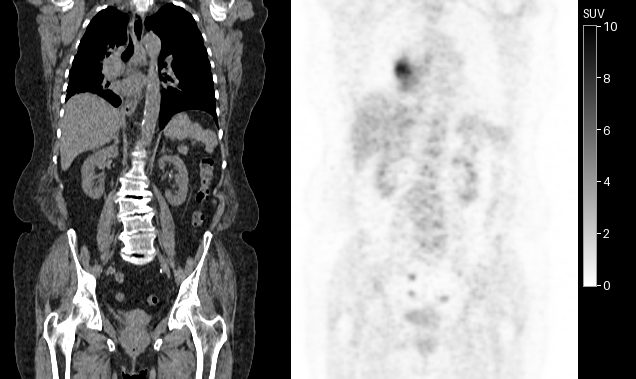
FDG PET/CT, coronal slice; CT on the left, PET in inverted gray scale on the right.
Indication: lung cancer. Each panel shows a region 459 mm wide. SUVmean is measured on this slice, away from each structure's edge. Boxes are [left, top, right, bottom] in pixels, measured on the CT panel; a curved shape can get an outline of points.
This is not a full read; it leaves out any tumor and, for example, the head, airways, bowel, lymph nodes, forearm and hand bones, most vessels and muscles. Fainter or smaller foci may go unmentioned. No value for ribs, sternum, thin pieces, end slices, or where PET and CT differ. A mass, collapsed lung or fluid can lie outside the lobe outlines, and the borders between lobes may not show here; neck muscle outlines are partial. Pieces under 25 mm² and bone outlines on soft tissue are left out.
The plane lies in the middle of the trunk.
Left adrenal: [161, 144, 164, 153]. Right adrenal: [111, 133, 117, 143]. The left kidney is at [159, 156, 186, 205], mean SUV 2.5, similar to the liver. The right kidney is at [81, 146, 117, 198], mean SUV 2.2, similar to the liver. The liver is at [60, 94, 122, 170], mean SUV 2.4. Lower lobe of the left lung [159, 47, 217, 128] and [159, 75, 170, 82]: mean SUV 0.4, well below the liver. The lower lobe of the right lung is at [104, 94, 120, 106] and [65, 94, 72, 100]. The middle lobe of the right lung is at [67, 73, 105, 97], mean SUV 0.5, well below the liver. The upper lobe of the left lung is at [145, 4, 207, 61], mean SUV 0.4, well below the liver. Upper lobe of the right lung, [69, 8, 127, 80], mean SUV 0.4, well below the liver. The pancreas is at [177, 146, 186, 155]. Spleen [163, 113, 217, 153]: mean SUV 1.8, below the liver. The left atrium is at [118, 77, 141, 95], mean SUV 2.1, similar to the liver. Aorta [142, 32, 160, 143]: mean SUV 1.6, below the liver. Left iliac vein: [158, 253, 169, 277]. Pulmonary artery, [108, 56, 121, 74], no mean, as the focus overlaps it. The left gluteus medius is at [206, 238, 233, 312], mean SUV 0.8. Right gluteus medius, [38, 235, 67, 314], mean SUV 0.8. Left gluteus minimus [197, 265, 212, 312]: mean SUV 1.0. Right gluteus minimus, outline 70,263 75,266 77,274 75,294 66,309 56,310 61,305 69,284, mean SUV 1.0. Left psoas muscle [153, 186, 172, 258]: mean SUV 0.8. The left iliopsoas muscle is at [175, 246, 201, 280], mean SUV 0.9. Right psoas muscle, [98, 189, 116, 254], mean SUV 1.0. The right iliopsoas muscle is at [79, 246, 99, 273], mean SUV 0.8. Left iliac bone and acetabulum, outline 206,231 209,231 212,237 197,278 196,294 199,305 197,307 184,307 179,310 176,320 182,325 169,329 170,311 175,303 181,283 192,273 202,258, mean SUV 1.4. Left ischiopubic ramus and ischium: [153, 338, 161, 350]. Right iliac bone and acetabulum, outline 68,229 73,231 73,245 75,246 75,258 78,264 94,278 94,299 100,317 100,329 88,325 93,318 90,310 84,305 76,305 73,301 78,288 78,278 76,277 74,259 68,245, mean SUV 1.2. Right ischiopubic ramus and ischium at [107, 340, 113, 350]. The sacrum is at [123, 255, 150, 264]. Left femur, [176, 304, 226, 378], mean SUV 0.8. Right femur, [43, 302, 92, 378], mean SUV 0.8. The left humerus is at [211, 0, 233, 10], mean SUV 0.6. Right humerus: [51, 0, 72, 7]. Left scapula, [209, 2, 225, 22], mean SUV 1.3. The right scapula is at [61, 2, 72, 10]. Vertebrae (parts of six levels), [135, 0, 148, 10] and [126, 161, 145, 177] and [118, 178, 150, 194] and [117, 197, 152, 215] and [119, 214, 153, 235] and [120, 235, 154, 254], mean SUV 2.3. The right ribs are at [96, 6, 106, 10] and [82, 19, 88, 27] and [76, 39, 78, 48] and [69, 56, 73, 63] and [65, 69, 67, 78] and [63, 83, 66, 91] and [61, 94, 64, 102] and [60, 109, 63, 115] and [57, 129, 59, 138] and [53, 156, 55, 162]. Left ribs: [173, 0, 183, 7] and [192, 15, 198, 20] and [202, 34, 205, 40] and [206, 49, 210, 55] and [210, 60, 213, 67] and [212, 75, 216, 82] and [215, 90, 217, 98] and [216, 107, 218, 115] and [219, 129, 221, 138] and [222, 161, 225, 168].
Focal uptake at the edge of the pulmonary artery, at [103, 58, 121, 89]: SUV up to 8.8 here.